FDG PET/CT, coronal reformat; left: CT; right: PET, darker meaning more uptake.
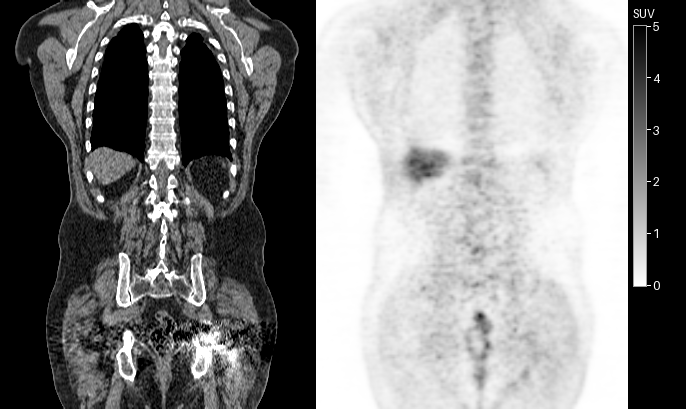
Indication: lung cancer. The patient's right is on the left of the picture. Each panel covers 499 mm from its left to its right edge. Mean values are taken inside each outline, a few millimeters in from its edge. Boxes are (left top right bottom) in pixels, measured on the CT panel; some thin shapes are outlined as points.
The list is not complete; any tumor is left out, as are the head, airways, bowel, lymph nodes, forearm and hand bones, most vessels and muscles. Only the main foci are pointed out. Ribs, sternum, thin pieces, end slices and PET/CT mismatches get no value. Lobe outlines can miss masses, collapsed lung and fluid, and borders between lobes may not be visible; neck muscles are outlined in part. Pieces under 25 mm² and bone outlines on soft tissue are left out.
The plane lies in the back part of the trunk.
[{"structure": "liver", "location": "(89 148 135 183)", "uptake": "SUVmean 2.7"}, {"structure": "left lower lobe", "location": "(179 34 231 164)", "uptake": "SUVmean 0.4"}, {"structure": "right lower lobe", "location": "(90 60 147 160)", "uptake": "SUVmean 0.4"}, {"structure": "right upper lobe", "location": "(102 24 144 70)", "uptake": "SUVmean 0.4"}, {"structure": "spleen", "location": "(222 163 224 166)"}, {"structure": "left deep back muscles", "location": "(167 203 203 265) and (169 0 187 22)", "uptake": "SUVmean 0.9"}, {"structure": "right deep back muscles", "location": "(122 208 158 265) and (141 0 160 22)", "uptake": "SUVmean 1.0"}, {"structure": "left gluteus maximus", "location": "(218 280 257 325) and (221 371 248 404)", "uptake": "SUVmean 0.8"}, {"structure": "right gluteus maximus", "location": "(63 287 101 406)", "uptake": "SUVmean 0.7"}, {"structure": "left gluteus medius", "location": "(202 257 218 292)", "uptake": "SUVmean 0.7"}, {"structure": "right gluteus medius", "location": "(94 255 118 305)", "uptake": "SUVmean 0.8"}, {"structure": "left hip bone", "location": "(191 334 217 378)", "uptake": "SUVmean 0.9"}, {"structure": "left ilium", "location": "(190 253 204 305)", "uptake": "SUVmean 1.2"}, {"structure": "right hip bone", "location": "(116 330 135 380)", "uptake": "SUVmean 0.9"}, {"structure": "right ilium", "location": "(116 251 129 307)", "uptake": "SUVmean 1.1"}, {"structure": "sacrum", "location": "(129 263 192 303)", "uptake": "SUVmean 1.0"}, {"structure": "left scapula", "location": "outline 208,8 228,9 228,12 225,12 222,15 221,20 226,26 228,26 235,32 235,35 241,45 243,55 251,60 251,72 249,74 247,74 246,68 241,59 241,47 238,41 229,29 223,27 223,24 219,20 219,17 208,10", "uptake": "SUVmean 0.8"}, {"structure": "right scapula", "location": "outline 88,2 92,2 94,6 95,4 111,5 106,12 102,12 96,17 99,20 88,25 82,32 76,45 75,57 69,68 66,61 68,49 74,48 84,26 96,16 96,13 88,7", "uptake": "SUVmean 0.8"}, {"structure": "vertebrae (parts of 17 levels)", "location": "(163 2 167 8) and (160 11 168 20) and (144 15 152 25) and (178 17 184 25) and (154 23 172 33) and (152 32 159 40) and (167 34 177 40) and (152 45 159 59) and (165 45 171 59) and (151 60 172 74) and (153 75 170 85) and (152 83 172 89) and (147 90 177 113) and (147 113 175 127) and (149 128 177 136) and (167 135 174 142) and (151 137 165 147) and (148 139 176 153) and (148 154 174 168) and (149 174 156 187) and (168 174 176 187) and (145 189 153 203) and (169 189 177 202) and (183 197 189 203) and (152 201 171 220) and (172 210 176 217) and (148 214 150 217) and (160 220 166 234) and (160 236 165 249) and (159 248 163 258)", "uptake": "SUVmean 1.2"}, {"structure": "right ribs", "location": "(113 15 143 27) and (144 30 148 37) and (100 38 107 46) and (147 43 152 52) and (94 53 101 61) and (147 56 151 65) and (92 68 96 78) and (149 71 151 78) and (89 84 95 95) and (87 101 93 112) and (86 118 90 128) and (85 141 90 151) and (87 171 91 181) and (97 195 102 202)"}, {"structure": "left ribs", "location": "(186 19 207 31) and (179 34 185 38) and (209 39 219 48) and (173 47 178 53) and (218 54 224 63) and (172 58 176 65) and (223 69 229 80) and (225 86 231 95) and (228 103 232 112) and (229 118 234 128) and (230 139 235 149) and (176 158 178 162) and (230 165 235 175) and (223 191 228 196)"}]